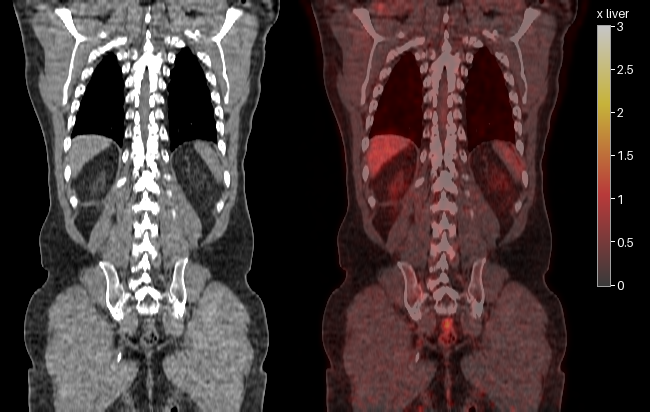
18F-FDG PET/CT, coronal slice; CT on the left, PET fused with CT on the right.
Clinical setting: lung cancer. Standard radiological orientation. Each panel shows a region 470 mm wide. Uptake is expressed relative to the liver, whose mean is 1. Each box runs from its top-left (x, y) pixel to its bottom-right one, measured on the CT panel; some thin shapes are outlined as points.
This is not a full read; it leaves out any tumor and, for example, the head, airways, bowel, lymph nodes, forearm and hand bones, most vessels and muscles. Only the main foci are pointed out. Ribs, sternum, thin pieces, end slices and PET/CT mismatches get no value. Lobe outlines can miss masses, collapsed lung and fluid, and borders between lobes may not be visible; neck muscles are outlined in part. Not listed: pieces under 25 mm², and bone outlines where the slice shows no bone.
The plane lies in the back part of the trunk.
[{"structure": "liver", "location": "(70, 134) to (110, 177)", "uptake": "here 1.0 times the whole liver's mean"}, {"structure": "left lower lobe", "location": "(168, 50) to (216, 149)", "uptake": "mean uptake 0.3 times the liver's"}, {"structure": "right lower lobe", "location": "(71, 56) to (123, 146)", "uptake": "mean uptake 0.3 times the liver's"}, {"structure": "right upper lobe", "location": "(104, 53) to (111, 58)"}, {"structure": "spleen", "location": "(194, 144) to (221, 180)", "uptake": "mean uptake 0.5 times the liver's"}, {"structure": "left deep back muscles", "location": "(152, 197) to (186, 274) and (151, 6) to (168, 52)", "uptake": "mean uptake 0.2 times the liver's"}, {"structure": "right deep back muscles", "location": "(109, 197) to (138, 280) and (126, 9) to (145, 52)", "uptake": "mean uptake 0.3 times the liver's"}, {"structure": "left gluteus maximus", "location": "(166, 284) to (249, 411)", "uptake": "mean uptake 0.3 times the liver's"}, {"structure": "right gluteus maximus", "location": "(47, 287) to (134, 411)", "uptake": "mean uptake 0.3 times the liver's"}, {"structure": "left gluteus medius", "location": "(185, 262) to (210, 296)", "uptake": "mean uptake 0.2 times the liver's"}, {"structure": "right gluteus medius", "location": "(81, 265) to (105, 299)", "uptake": "mean uptake 0.3 times the liver's"}, {"structure": "left ilium", "location": "(170, 259) to (187, 314)", "uptake": "mean uptake 0.3 times the liver's"}, {"structure": "right ilium", "location": "(99, 262) to (124, 317)", "uptake": "mean uptake 0.4 times the liver's"}, {"structure": "sacrum", "location": "(120, 287) to (176, 317)", "uptake": "mean uptake 0.3 times the liver's"}, {"structure": "left scapula", "location": "outline (228, 9) (238, 9) (239, 18) (235, 19) (220, 41) (228, 84) (228, 99) (227, 102) (224, 102) (227, 84) (223, 74) (220, 50) (212, 36) (196, 36) (194, 31) (198, 31) (199, 34) (218, 34) (223, 27)", "uptake": "mean uptake 0.2 times the liver's"}, {"structure": "right scapula", "location": "outline (56, 9) (68, 9) (72, 24) (82, 37) (97, 37) (101, 31) (105, 34) (102, 40) (82, 40) (76, 47) (72, 71) (66, 87) (66, 102) (63, 102) (64, 87) (70, 71) (70, 62) (76, 41) (73, 34) (70, 33) (62, 19) (57, 15)", "uptake": "mean uptake 0.3 times the liver's"}, {"structure": "vertebrae (parts of 16 levels)", "location": "(145, 16) to (149, 21) and (147, 31) to (149, 40) and (164, 37) to (169, 43) and (144, 41) to (152, 52) and (128, 50) to (165, 68) and (131, 66) to (143, 77) and (149, 66) to (160, 77) and (134, 75) to (140, 90) and (150, 78) to (155, 90) and (135, 91) to (138, 105) and (150, 97) to (153, 105) and (134, 112) to (138, 124) and (150, 112) to (154, 121) and (133, 125) to (140, 143) and (147, 125) to (157, 146) and (131, 144) to (143, 168) and (147, 144) to (159, 168) and (138, 162) to (159, 189) and (132, 169) to (138, 177) and (133, 184) to (136, 189) and (154, 184) to (158, 193) and (139, 194) to (154, 211) and (155, 203) to (158, 211) and (133, 206) to (135, 211) and (172, 209) to (174, 214) and (138, 212) to (153, 230) and (135, 228) to (138, 236) and (152, 228) to (157, 233) and (137, 234) to (151, 252) and (133, 243) to (135, 255) and (137, 253) to (149, 267) and (153, 253) to (156, 255) and (132, 275) to (149, 286)", "uptake": "mean uptake 0.3 times the liver's"}, {"structure": "right ribs", "location": "outline (118, 37) (124, 37) (124, 43) (121, 43) (120, 46) (111, 46) (110, 49) (105, 49) (104, 52) (100, 52) (99, 55) (95, 55) (94, 58) (89, 61) (90, 53) (92, 53) (93, 50) (98, 50) (99, 47) (106, 47) (111, 41) (117, 41) and (117, 50) to (127, 58) and (122, 62) to (130, 74) and (81, 69) to (91, 80) and (126, 78) to (132, 86) and (76, 84) to (83, 96) and (126, 91) to (132, 102) and (71, 103) to (78, 111) and (127, 109) to (133, 118) and (67, 115) to (74, 130) and (125, 128) to (131, 136) and (64, 137) to (69, 152) and (122, 150) to (127, 161) and (65, 165) to (69, 180) and (118, 178) to (124, 186) and (70, 197) to (76, 205)"}, {"structure": "left ribs", "location": "(185, 31) to (195, 40) and (171, 37) to (183, 46) and (198, 53) to (210, 65) and (167, 53) to (174, 61) and (163, 66) to (168, 74) and (207, 75) to (215, 86) and (158, 78) to (165, 90) and (211, 94) to (219, 102) and (156, 94) to (163, 102) and (216, 106) to (222, 118) and (155, 109) to (162, 118) and (217, 122) to (223, 133) and (159, 128) to (167, 139) and (218, 140) to (225, 155) and (161, 150) to (168, 158) and (225, 172) to (229, 186) and (163, 175) to (169, 180) and (218, 200) to (223, 211)"}]